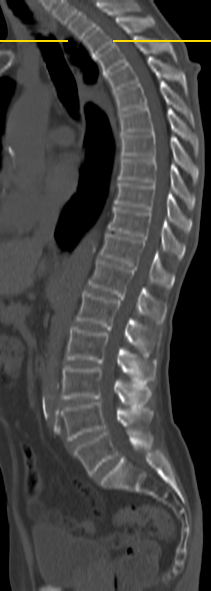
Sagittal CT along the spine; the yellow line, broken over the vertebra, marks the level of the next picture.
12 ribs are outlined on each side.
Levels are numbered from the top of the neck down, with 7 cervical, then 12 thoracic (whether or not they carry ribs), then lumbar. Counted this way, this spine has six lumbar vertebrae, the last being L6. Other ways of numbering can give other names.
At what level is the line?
The line runs through the body of T3.
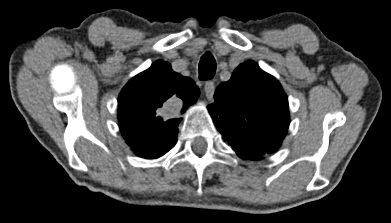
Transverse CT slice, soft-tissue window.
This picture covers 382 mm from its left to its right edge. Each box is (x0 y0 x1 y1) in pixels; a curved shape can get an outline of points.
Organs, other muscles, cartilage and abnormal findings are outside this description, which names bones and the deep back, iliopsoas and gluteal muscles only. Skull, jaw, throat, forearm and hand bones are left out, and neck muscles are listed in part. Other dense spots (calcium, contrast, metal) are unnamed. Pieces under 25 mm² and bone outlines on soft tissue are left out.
The T3 vertebra is at (183 106 215 137). Part of T4: outline 209,140 215,150 229,155 235,165 213,160 203,167 200,182 195,166 188,160 178,160 171,168 166,168 170,158 183,151 187,141 192,153 202,158. The left 1st rib is at (259 61 278 77). The left 2nd rib is at (289 97 299 111). The left 3rd rib is at (289 120 297 134). Left 4th rib: (269 149 286 166) and (215 135 232 152). Right 1st rib at (130 60 151 76). The right 2nd rib is at (107 100 117 113). Right 3rd rib at (107 121 118 134). The right 4th rib is at outline 181,138 181,147 166,160 164,165 133,165 128,159 138,157 144,160 157,160 169,152. Left clavicle at (222 29 251 50). Right clavicle at (151 31 190 51). Right humerus: (49 63 79 95). Left scapula: outline 333,111 341,112 345,120 329,134 328,148 320,164 319,171 327,183 316,189 307,188 316,171 312,161 303,163 298,160 272,178 284,165 317,150 324,116. The right scapula is at outline 78,89 86,126 101,144 83,137 74,143 74,150 86,169 77,169 70,164 63,141 68,117 53,102 54,96. Left deep back muscles: (206 163 235 183). Right deep back muscles at (167 161 195 185).